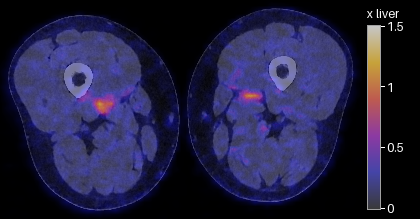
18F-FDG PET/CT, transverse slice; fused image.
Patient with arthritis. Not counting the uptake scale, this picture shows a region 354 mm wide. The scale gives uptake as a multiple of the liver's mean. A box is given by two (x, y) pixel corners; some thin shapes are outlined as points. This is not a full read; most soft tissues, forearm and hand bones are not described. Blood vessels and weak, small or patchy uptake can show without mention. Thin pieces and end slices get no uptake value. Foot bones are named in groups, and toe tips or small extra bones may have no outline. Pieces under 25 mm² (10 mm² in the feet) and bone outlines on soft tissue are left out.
Thigh level.
Left femur, (270, 55)-(296, 89), mean uptake 0.1 times the liver's. Right femur, (64, 62)-(92, 97), mean uptake 0.1 times the liver's.